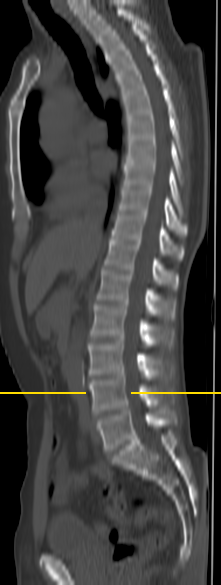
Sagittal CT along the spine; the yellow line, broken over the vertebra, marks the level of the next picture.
The line runs through the body of L4.
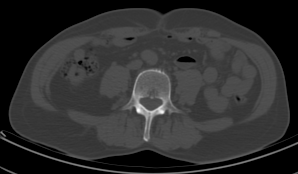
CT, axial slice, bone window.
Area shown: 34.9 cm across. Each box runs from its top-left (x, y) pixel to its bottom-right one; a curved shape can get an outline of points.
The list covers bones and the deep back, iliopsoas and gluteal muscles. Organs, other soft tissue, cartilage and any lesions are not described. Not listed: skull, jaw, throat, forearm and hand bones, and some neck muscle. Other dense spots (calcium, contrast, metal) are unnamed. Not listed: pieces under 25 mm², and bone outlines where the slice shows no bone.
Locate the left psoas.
At (177, 70) to (200, 104).
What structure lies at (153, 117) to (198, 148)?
Left deep back muscles.
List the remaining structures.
Right psoas: (100, 66) to (129, 97)
L4 vertebra: outline (146, 70) (159, 70) (168, 77) (169, 98) (179, 111) (166, 110) (156, 114) (151, 119) (147, 140) (144, 139) (145, 116) (138, 113) (134, 106) (123, 108) (132, 96) (137, 76)
Right deep back muscles: (98, 115) to (142, 146)